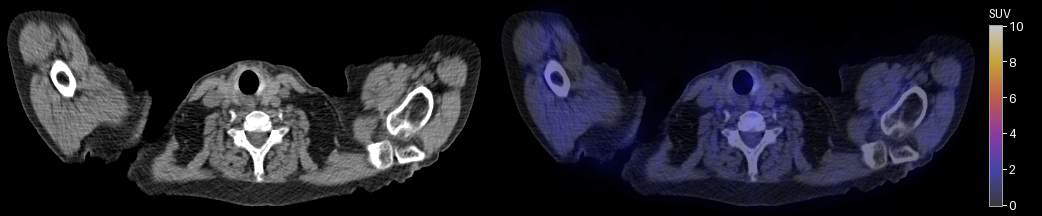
PET/CT with FDG, transverse slice; left: CT; right: fused PET/CT.
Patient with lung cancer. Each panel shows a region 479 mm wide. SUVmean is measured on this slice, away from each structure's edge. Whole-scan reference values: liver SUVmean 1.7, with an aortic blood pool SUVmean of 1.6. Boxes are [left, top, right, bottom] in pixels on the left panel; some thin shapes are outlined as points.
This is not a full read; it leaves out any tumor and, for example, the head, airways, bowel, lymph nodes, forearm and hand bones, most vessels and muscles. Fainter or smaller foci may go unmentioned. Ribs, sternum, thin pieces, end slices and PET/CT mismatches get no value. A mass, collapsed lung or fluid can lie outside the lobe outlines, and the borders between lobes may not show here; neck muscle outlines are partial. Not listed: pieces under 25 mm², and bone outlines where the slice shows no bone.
The slice passes through the lower neck.
Left thyroid lobe: [262, 82, 278, 104]. Right thyroid lobe at [220, 83, 234, 99]. Left deep back muscles (part) [266, 149, 294, 175]: SUVmean about 0.8. Right deep back muscles (part), [215, 149, 247, 172], SUVmean about 0.7. The left clavicle is at [367, 141, 391, 167], SUVmean about 0.4. Left humerus [386, 86, 432, 139]: SUVmean about 0.5. Right humerus, [51, 60, 75, 96], SUVmean about 1.2. Left scapula, [396, 144, 423, 163], SUVmean about 0.5. The cervical vertebrae (parts of two levels) are at [231, 110, 236, 120] and [246, 110, 268, 128] and [244, 124, 254, 129] and [261, 124, 270, 129] and outline 281,127 287,127 287,131 263,155 262,174 258,180 251,152 238,145 228,132 231,129 242,130 248,142 259,149 272,130.